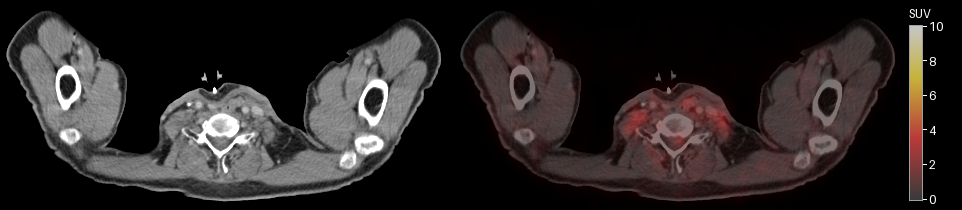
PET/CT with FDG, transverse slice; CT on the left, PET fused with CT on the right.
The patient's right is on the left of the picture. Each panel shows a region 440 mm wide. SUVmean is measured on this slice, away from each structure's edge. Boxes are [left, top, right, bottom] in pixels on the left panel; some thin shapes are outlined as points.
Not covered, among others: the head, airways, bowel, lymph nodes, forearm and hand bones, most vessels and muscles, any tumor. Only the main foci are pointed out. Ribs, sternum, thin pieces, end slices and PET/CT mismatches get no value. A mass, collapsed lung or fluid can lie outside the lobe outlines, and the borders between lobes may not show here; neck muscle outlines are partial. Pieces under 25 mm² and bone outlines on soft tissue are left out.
Level of the lower cervical spine.
Outlined structures:
- Left deep back muscles (part): [231, 157, 250, 174]; SUVmean 0.8
- Right deep back muscles (part): [180, 151, 207, 173]; SUVmean 0.7
- Left clavicle: [340, 153, 355, 166]
- Left humerus: [359, 79, 387, 126]; SUVmean 0.3
- Right humerus: [56, 65, 80, 110]; SUVmean 0.3
- Left scapula: [356, 134, 383, 154]; SUVmean 0.4
- Right scapula: [60, 130, 79, 142]
- Cervical vertebrae (parts of two levels): [211, 114, 229, 117] and outline 216,117 235,119 238,126 235,132 239,136 251,132 255,132 255,136 247,142 234,143 219,156 207,143 197,142 182,131 187,127 201,134 205,130 203,123 and [222, 161, 227, 171]